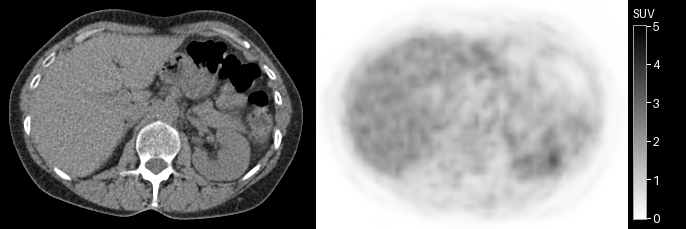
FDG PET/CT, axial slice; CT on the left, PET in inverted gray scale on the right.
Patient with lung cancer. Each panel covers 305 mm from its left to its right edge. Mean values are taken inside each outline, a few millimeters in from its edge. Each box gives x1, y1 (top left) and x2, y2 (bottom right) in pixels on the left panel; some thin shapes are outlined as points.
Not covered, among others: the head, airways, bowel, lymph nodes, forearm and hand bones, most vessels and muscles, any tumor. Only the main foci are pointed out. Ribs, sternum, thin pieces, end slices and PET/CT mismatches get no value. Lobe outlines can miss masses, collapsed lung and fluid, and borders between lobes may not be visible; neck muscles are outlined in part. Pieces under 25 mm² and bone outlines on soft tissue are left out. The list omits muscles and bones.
The slice passes through the abdomen.
Left adrenal gland at x1=188 y1=115 x2=193 y2=122. Right adrenal gland: x1=124 y1=123 x2=133 y2=131. Left kidney, x1=193 y1=129 x2=249 y2=179, SUVmean about 2.1, similar to the liver. Liver, x1=31 y1=34 x2=183 y2=176, SUVmean about 1.9. The pancreas is at x1=196 y1=100 x2=241 y2=128, SUVmean about 1.4, below the liver. Stomach x1=159 y1=52 x2=213 y2=96: SUVmean about 1.6, below the liver. Aorta, x1=156 y1=100 x2=180 y2=120, SUVmean about 1.2, below the liver. Inferior vena cava, x1=125 y1=103 x2=146 y2=122, SUVmean about 1.4, below the liver. Portal and splenic vein: x1=114 y1=91 x2=129 y2=99.